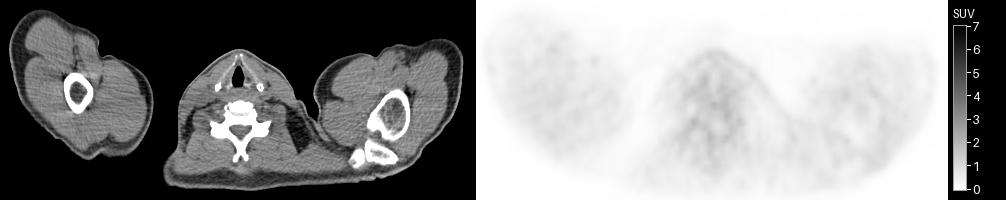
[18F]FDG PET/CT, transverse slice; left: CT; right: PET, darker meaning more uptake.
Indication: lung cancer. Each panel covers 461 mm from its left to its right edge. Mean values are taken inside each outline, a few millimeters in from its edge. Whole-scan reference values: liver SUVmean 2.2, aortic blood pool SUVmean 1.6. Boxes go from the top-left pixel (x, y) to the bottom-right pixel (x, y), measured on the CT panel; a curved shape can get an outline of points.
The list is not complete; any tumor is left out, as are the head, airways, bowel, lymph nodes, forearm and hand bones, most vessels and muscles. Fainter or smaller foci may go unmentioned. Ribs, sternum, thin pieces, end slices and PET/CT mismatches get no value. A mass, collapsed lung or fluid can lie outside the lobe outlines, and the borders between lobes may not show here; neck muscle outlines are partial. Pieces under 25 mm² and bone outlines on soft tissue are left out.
Level of the middle cervical spine.
[{"structure": "left deep back muscles (part)", "location": "(250, 140) to (273, 165)", "uptake": "SUVmean 0.8"}, {"structure": "right deep back muscles (part)", "location": "(206, 143) to (230, 164)", "uptake": "SUVmean 0.9"}, {"structure": "left clavicle", "location": "(352, 150) to (364, 165)"}, {"structure": "left humerus", "location": "(368, 89) to (409, 140)", "uptake": "SUVmean 0.7"}, {"structure": "right humerus", "location": "(64, 72) to (92, 112)", "uptake": "SUVmean 0.9"}, {"structure": "left scapula", "location": "(365, 139) to (396, 163)", "uptake": "SUVmean 0.8"}, {"structure": "cervical vertebrae (parts of two levels)", "location": "(228, 101) to (252, 111) and outline (253, 109) (257, 123) (270, 121) (267, 133) (249, 138) (244, 148) (247, 159) (240, 154) (233, 160) (237, 153) (236, 144) (229, 137) (214, 136) (211, 123) (221, 124) (226, 119) (226, 111) (234, 118) (245, 118)", "uptake": "SUVmean 1.3"}]